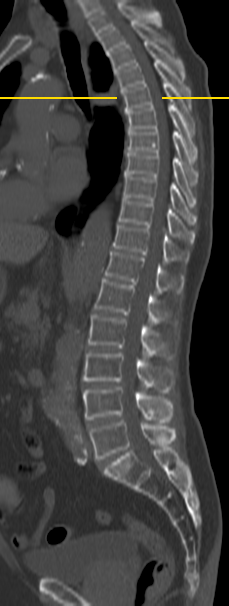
The yellow line on this side view shows where the following axial slice lies.
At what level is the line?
The slice is at T5.
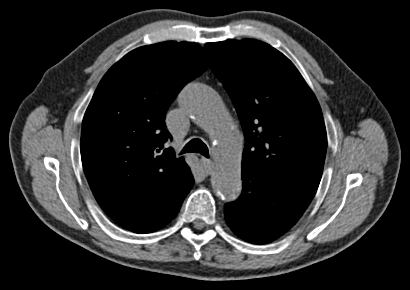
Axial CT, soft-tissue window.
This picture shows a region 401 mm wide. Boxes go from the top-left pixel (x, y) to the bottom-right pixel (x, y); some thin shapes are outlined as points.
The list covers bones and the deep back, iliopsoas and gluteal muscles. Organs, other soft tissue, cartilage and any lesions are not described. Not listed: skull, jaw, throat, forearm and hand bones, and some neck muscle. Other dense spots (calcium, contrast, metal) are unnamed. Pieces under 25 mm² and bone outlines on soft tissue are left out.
| Structure | Location |
|---|---|
| part of T4 | (195, 252) to (200, 259) |
| T5 vertebra | (183, 189) to (214, 224) and (181, 231) to (215, 251) |
| left 3rd rib | (278, 46) to (312, 88) |
| left 4th rib | (326, 115) to (337, 151) |
| left 5th rib | outline (329, 168) (331, 169) (331, 174) (329, 175) (328, 187) (319, 207) (315, 209) (312, 215) (318, 199) (316, 198) (316, 192) (320, 187) (324, 172) |
| left 6th rib | outline (216, 224) (231, 237) (253, 246) (274, 245) (292, 238) (280, 250) (252, 253) (238, 250) (217, 231) |
| right 3rd rib | (118, 40) to (142, 59) |
| right 4th rib | (73, 89) to (92, 121) |
| right 5th rib | (72, 140) to (81, 182) |
| right 6th rib | outline (90, 206) (116, 228) (132, 234) (161, 232) (180, 218) (182, 224) (156, 242) (124, 241) (113, 238) (99, 225) |
| sternum | (193, 26) to (232, 42) |
| left scapula | outline (354, 173) (361, 176) (361, 182) (348, 190) (342, 207) (333, 219) (316, 235) (308, 238) (311, 231) (336, 212) (344, 196) (346, 179) (348, 175) |
| right scapula | outline (46, 157) (57, 160) (59, 191) (71, 210) (86, 223) (85, 228) (80, 225) (62, 201) (56, 187) (56, 176) (44, 164) |
| left deep back muscles | (204, 242) to (237, 264) |
| right deep back muscles | (156, 239) to (191, 258) |